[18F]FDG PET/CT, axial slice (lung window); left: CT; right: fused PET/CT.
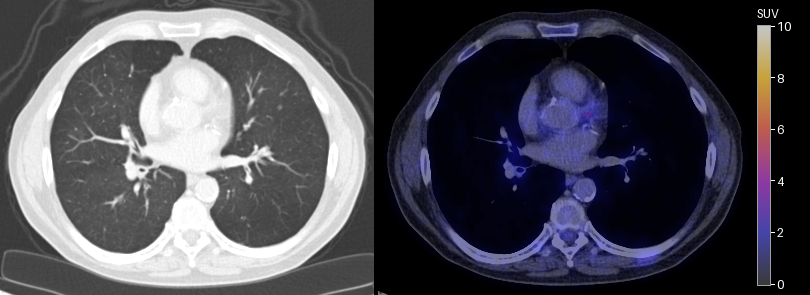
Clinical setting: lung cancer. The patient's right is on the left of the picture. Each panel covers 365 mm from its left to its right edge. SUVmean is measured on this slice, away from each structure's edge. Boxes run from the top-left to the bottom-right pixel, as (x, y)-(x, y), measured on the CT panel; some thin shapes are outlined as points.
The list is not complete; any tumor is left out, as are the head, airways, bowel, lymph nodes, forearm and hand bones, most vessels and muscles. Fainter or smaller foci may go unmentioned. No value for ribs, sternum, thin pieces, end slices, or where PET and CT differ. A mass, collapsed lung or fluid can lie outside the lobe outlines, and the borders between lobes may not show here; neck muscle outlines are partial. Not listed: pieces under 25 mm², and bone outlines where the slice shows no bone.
Thoracic level.
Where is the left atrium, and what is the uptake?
At (162, 127)-(218, 169); SUVmean 1.2.
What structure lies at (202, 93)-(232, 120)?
Myocardium.
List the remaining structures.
Sternum: (160, 24)-(199, 36)
Vertebrae (parts of three levels): (193, 201)-(208, 223) and (172, 202)-(200, 227) and (175, 234)-(185, 243) and (198, 234)-(208, 243) and (175, 241)-(208, 258) and (190, 261)-(194, 266)
Right upper lobe: outline (121, 40) (123, 43) (119, 44) (111, 55) (98, 66) (78, 70) (99, 51) and (136, 40)-(181, 52)
Right ventricle: (169, 65)-(211, 100); SUVmean 1.1
Right atrium: (136, 87)-(158, 132); SUVmean 1.3
Left ribs: (258, 36)-(291, 63) and (313, 88)-(328, 113) and (327, 144)-(337, 178) and outline (211, 222) (229, 241) (252, 250) (268, 250) (290, 241) (294, 243) (266, 257) (239, 254) (223, 248) (209, 233) (208, 225)
Right middle lobe: (50, 40)-(181, 170); SUVmean 0.3
Right ribs: (79, 49)-(99, 61) and (47, 93)-(60, 120) and (42, 148)-(52, 186) and outline (167, 224) (173, 232) (165, 245) (148, 257) (128, 263) (96, 258) (73, 235) (74, 231) (105, 253) (134, 254) (154, 243)
Left deep back muscles: (198, 250)-(240, 269); SUVmean 1.0
Right lower lobe: (53, 161)-(186, 253); SUVmean 0.4
Aorta: (161, 102)-(198, 129) and (195, 177)-(218, 201); SUVmean 1.3
Left upper lobe: (190, 36)-(314, 150); SUVmean 0.3
Right deep back muscles: (149, 251)-(186, 270); SUVmean 0.9
Left lower lobe: (207, 104)-(328, 247); SUVmean 0.3